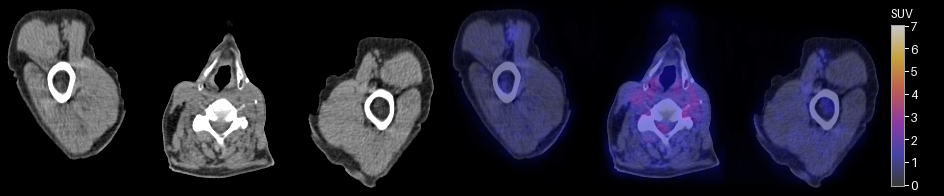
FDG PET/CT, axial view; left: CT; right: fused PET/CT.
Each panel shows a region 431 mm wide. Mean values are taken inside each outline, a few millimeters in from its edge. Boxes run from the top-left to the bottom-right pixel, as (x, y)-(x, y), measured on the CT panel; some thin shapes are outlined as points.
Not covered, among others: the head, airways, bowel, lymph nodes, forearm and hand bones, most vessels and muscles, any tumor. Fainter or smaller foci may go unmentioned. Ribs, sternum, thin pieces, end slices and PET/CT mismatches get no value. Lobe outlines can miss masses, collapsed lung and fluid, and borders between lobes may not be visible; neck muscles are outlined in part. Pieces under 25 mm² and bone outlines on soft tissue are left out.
The slice passes through the middle of the neck.
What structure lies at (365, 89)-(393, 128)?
Left humerus, SUVmean about 1.0.
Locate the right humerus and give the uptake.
At (48, 61)-(74, 101); SUVmean about 0.9.
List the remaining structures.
Cervical vertebrae (parts of two levels): (212, 99)-(231, 111) and outline (209, 106) (216, 118) (208, 117) (208, 125) (219, 135) (234, 121) (233, 118) (225, 118) (232, 107) (236, 110) (233, 118) (245, 118) (247, 125) (245, 128) (232, 129) (219, 143) (208, 129) (196, 131) (192, 128) (196, 116) (205, 116)